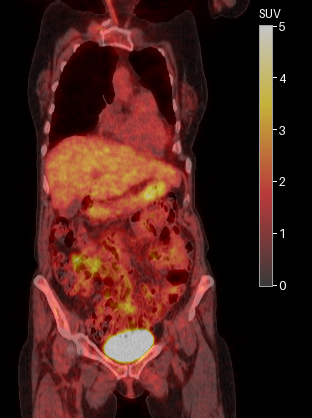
FDG PET/CT, coronal view; fused image.
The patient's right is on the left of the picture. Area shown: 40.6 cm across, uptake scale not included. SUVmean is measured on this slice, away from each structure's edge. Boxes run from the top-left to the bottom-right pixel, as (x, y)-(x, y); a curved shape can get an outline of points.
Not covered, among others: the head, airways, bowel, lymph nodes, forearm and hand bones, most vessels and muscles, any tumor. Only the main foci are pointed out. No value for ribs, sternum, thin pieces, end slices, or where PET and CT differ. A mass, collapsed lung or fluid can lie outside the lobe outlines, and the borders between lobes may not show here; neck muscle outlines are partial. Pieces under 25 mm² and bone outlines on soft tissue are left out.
The plane lies in the front part of the trunk.
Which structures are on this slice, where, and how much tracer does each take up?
[{"structure": "urinary bladder", "location": "(103, 332)-(153, 363)", "uptake": "peak over SUV 5, where the scale ends"}, {"structure": "gallbladder", "location": "(59, 195)-(80, 216)", "uptake": "SUVmean about 1.1"}, {"structure": "liver", "location": "(46, 137)-(180, 207)", "uptake": "SUVmean about 2.5"}, {"structure": "right lower lobe", "location": "(50, 124)-(72, 143)"}, {"structure": "right middle lobe", "location": "(51, 94)-(106, 134)", "uptake": "SUVmean about 0.3"}, {"structure": "left upper lobe", "location": "(129, 49)-(174, 123)", "uptake": "SUVmean about 0.4"}, {"structure": "right upper lobe", "location": "(56, 43)-(117, 102)", "uptake": "SUVmean about 0.3"}, {"structure": "pancreas", "location": "(103, 195)-(141, 216)"}, {"structure": "stomach", "location": "(136, 178)-(170, 205) and (90, 206)-(105, 216)", "uptake": "SUVmean about 3.3"}, {"structure": "right atrium", "location": "(99, 101)-(119, 132)", "uptake": "SUVmean about 1.3"}, {"structure": "right ventricle", "location": "(114, 94)-(164, 155)", "uptake": "SUVmean about 1.5"}, {"structure": "aorta", "location": "(112, 67)-(130, 100)", "uptake": "SUVmean about 1.7"}, {"structure": "left external iliac or femoral artery", "location": "(164, 319)-(169, 327)"}, {"structure": "right external iliac artery", "location": "(85, 319)-(89, 325)"}, {"structure": "left external iliac or femoral vein", "location": "(163, 328)-(168, 336)"}, {"structure": "right external iliac or femoral vein", "location": "(87, 324)-(89, 333)"}, {"structure": "pulmonary artery", "location": "(140, 90)-(149, 93)"}, {"structure": "right gluteus medius", "location": "(34, 306)-(41, 331)"}, {"structure": "left gluteus minimus", "location": "(202, 292)-(207, 299)"}, {"structure": "right gluteus minimus", "location": "(38, 291)-(51, 333)", "uptake": "SUVmean about 0.9"}, {"structure": "left iliopsoas", "location": "(170, 289)-(196, 353)", "uptake": "SUVmean about 1.1"}, {"structure": "right iliopsoas", "location": "(57, 300)-(83, 333) and (54, 354)-(70, 374)", "uptake": "SUVmean about 1.2"}, {"structure": "left pubic bone", "location": "outline (158, 343) (162, 345) (161, 350) (144, 364) (138, 378) (129, 376) (129, 366)", "uptake": "SUVmean about 1.9"}, {"structure": "left ilium", "location": "outline (205, 274) (211, 276) (213, 282) (200, 296) (197, 305) (194, 307) (193, 318) (189, 320) (189, 309) (194, 303) (201, 276)", "uptake": "SUVmean about 1.6"}, {"structure": "right hip bone", "location": "outline (38, 274) (44, 277) (67, 322) (70, 333) (81, 332) (88, 337) (95, 345) (95, 348) (106, 358) (119, 366) (126, 367) (125, 376) (117, 378) (107, 366) (97, 359) (81, 355) (76, 350) (75, 343) (70, 338) (66, 338) (59, 333) (54, 313) (44, 292) (33, 282) (34, 277)", "uptake": "SUVmean about 1.6"}, {"structure": "right clavicle", "location": "(103, 21)-(108, 25)"}, {"structure": "right femur", "location": "(67, 345)-(73, 351)"}, {"structure": "sternum", "location": "(101, 26)-(131, 50)"}, {"structure": "right ribs", "location": "(73, 45)-(78, 51) and (61, 62)-(65, 70) and (52, 82)-(58, 91) and (49, 105)-(54, 113) and (45, 122)-(49, 132) and (42, 144)-(45, 155) and (43, 176)-(47, 192)"}, {"structure": "left ribs", "location": "(158, 49)-(163, 55) and (169, 75)-(171, 83) and (172, 99)-(175, 111) and (175, 122)-(179, 132) and (172, 142)-(180, 153) and (186, 157)-(190, 171) and (184, 195)-(188, 200)"}]